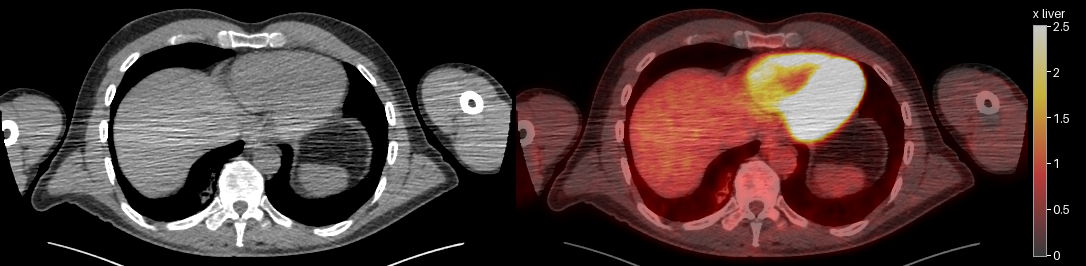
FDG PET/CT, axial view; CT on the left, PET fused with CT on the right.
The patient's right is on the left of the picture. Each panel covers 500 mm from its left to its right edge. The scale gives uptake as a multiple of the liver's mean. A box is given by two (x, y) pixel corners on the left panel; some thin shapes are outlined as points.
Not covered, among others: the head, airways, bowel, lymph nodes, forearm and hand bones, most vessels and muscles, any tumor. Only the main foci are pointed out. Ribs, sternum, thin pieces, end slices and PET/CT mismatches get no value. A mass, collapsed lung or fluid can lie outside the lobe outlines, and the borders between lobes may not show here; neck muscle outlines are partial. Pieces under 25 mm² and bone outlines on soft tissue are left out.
Level of the lung bases and upper abdomen.
Liver (115, 70)-(231, 192): mean uptake on this slice 1.0 times the whole liver's mean. Left lower lobe, outline (362, 129) (387, 132) (386, 160) (375, 191) (349, 217) (337, 223) (313, 226) (287, 217) (273, 206) (265, 184) (281, 169) (285, 147) (295, 149) (297, 153) (292, 175) (294, 186) (304, 195) (327, 195) (357, 181) (365, 172) (371, 152), mean uptake 0.4 times the liver's. Right lower lobe, outline (115, 101) (120, 101) (112, 125) (117, 163) (126, 178) (146, 195) (166, 195) (175, 190) (183, 184) (193, 162) (209, 150) (239, 141) (243, 144) (237, 155) (227, 158) (221, 165) (214, 189) (210, 183) (205, 190) (208, 194) (201, 195) (206, 201) (211, 195) (203, 209) (180, 220) (166, 221) (141, 214) (130, 204) (116, 178) (109, 148) (110, 107), mean uptake 0.5 times the liver's. The right middle lobe is at outline (183, 44) (220, 47) (231, 50) (231, 54) (218, 58) (201, 71) (158, 69) (133, 85) (120, 100) (113, 101) (124, 73) (136, 59), mean uptake 0.2 times the liver's. Left upper lobe (342, 66)-(387, 131): mean uptake 0.2 times the liver's. The spleen is at (304, 164)-(346, 191), mean uptake 0.6 times the liver's. Myocardium, (275, 60)-(347, 136), above 2.5 times the liver's mean, the top of the scale. Left ventricle, (308, 70)-(339, 104), above 2.5 times the liver's mean, the top of the scale. Right ventricle, (231, 51)-(319, 110), mean uptake 1.9 times the liver's. Aorta, (253, 147)-(281, 175), mean uptake 0.7 times the liver's. The inferior vena cava is at (201, 125)-(241, 146), mean uptake 0.8 times the liver's. Left deep back muscles (244, 224)-(302, 244): mean uptake 0.3 times the liver's. Right deep back muscles (186, 224)-(234, 246): mean uptake 0.3 times the liver's. Left humerus (460, 91)-(483, 113): mean uptake 0.3 times the liver's. The right humerus is at (2, 120)-(18, 145), mean uptake 0.2 times the liver's. Sternum: (229, 32)-(267, 47). Vertebrae (parts of two levels), (206, 160)-(262, 229) and (235, 222)-(245, 246), mean uptake 0.8 times the liver's. Right ribs: (120, 53)-(137, 70) and (106, 85)-(114, 104) and (100, 122)-(106, 141) and (106, 159)-(114, 184) and outline (217, 198) (220, 207) (208, 217) (182, 229) (169, 227) (169, 224) (202, 213) and (123, 204)-(154, 229). Left ribs: (358, 65)-(376, 86) and (386, 103)-(394, 126) and (388, 142)-(396, 164) and (371, 179)-(385, 204) and outline (263, 196) (277, 212) (290, 220) (290, 226) (278, 223) (261, 206) and (314, 220)-(350, 235).